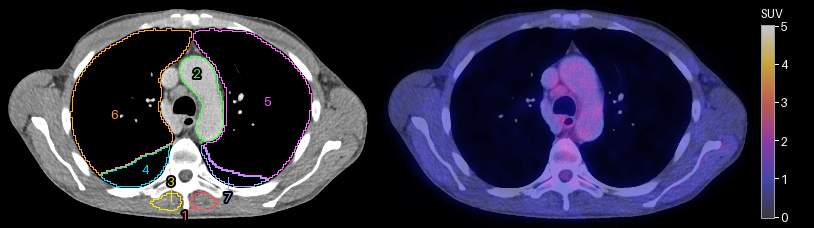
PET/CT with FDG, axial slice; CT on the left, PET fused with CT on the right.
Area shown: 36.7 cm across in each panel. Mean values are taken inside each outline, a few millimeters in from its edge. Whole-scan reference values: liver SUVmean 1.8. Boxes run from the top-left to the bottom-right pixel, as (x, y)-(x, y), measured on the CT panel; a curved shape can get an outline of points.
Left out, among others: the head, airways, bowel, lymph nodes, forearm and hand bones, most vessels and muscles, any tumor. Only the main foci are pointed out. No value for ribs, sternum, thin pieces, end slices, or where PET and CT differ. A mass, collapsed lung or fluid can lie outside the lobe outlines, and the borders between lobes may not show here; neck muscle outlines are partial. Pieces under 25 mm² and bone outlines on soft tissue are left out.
Chest.
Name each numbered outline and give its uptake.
1: left deep back muscles, SUVmean about 0.8
2: aorta, SUVmean about 1.6, similar to the liver
3: right deep back muscles, SUVmean about 0.9
4: right lower lobe, SUVmean about 0.3, well below the liver
5: left upper lobe, SUVmean about 0.3, well below the liver
6: right upper lobe, SUVmean about 0.3, well below the liver
7: left lower lobe
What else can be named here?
Left scapula: outline (328, 141) (339, 141) (340, 145) (328, 150) (321, 157) (316, 169) (304, 180) (284, 192) (273, 206) (265, 206) (265, 203) (275, 199) (314, 168)
Right scapula: outline (33, 117) (40, 117) (46, 122) (49, 137) (56, 152) (70, 165) (84, 188) (79, 187) (70, 170) (53, 152) (45, 135) (33, 123)
Sternum: (178, 15)-(203, 27)
Vertebrae (parts of two levels): (170, 139)-(200, 163) and outline (170, 159) (175, 164) (197, 165) (197, 177) (218, 188) (220, 197) (200, 187) (186, 195) (169, 189) (152, 197) (156, 187) (173, 177) and (184, 198)-(188, 209); SUVmean about 1.3
Right ribs: (75, 53)-(92, 78) and (62, 110)-(69, 133) and (73, 153)-(88, 174) and outline (167, 165) (170, 171) (168, 178) (155, 183) (146, 194) (141, 192) (122, 197) (112, 194) (109, 190) (145, 187) (153, 183)
Left ribs: (230, 22)-(252, 32) and (290, 54)-(311, 80) and (312, 102)-(318, 120) and (293, 134)-(308, 161) and outline (202, 165) (216, 180) (229, 187) (249, 188) (273, 182) (275, 184) (261, 194) (232, 194) (204, 179) (199, 173)